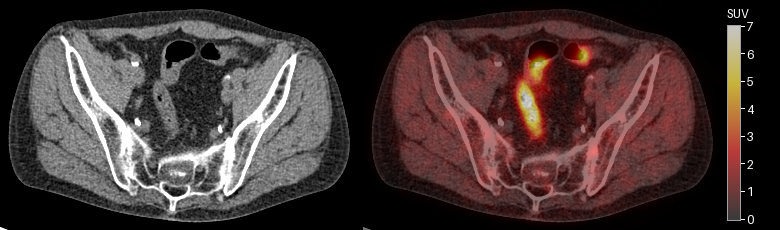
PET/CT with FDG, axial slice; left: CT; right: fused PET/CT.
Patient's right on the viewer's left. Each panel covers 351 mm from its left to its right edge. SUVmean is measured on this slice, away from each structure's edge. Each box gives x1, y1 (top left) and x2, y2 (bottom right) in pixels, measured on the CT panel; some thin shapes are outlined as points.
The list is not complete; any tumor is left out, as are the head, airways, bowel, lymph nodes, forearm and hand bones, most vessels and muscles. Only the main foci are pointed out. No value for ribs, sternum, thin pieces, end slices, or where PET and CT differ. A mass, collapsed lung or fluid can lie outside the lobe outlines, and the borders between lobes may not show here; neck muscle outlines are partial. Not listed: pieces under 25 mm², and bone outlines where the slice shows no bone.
Pelvis.
Anatomy and uptake:
Left iliac artery: x1=223 y1=72 x2=231 y2=82
Right iliac artery: x1=130 y1=54 x2=139 y2=65
Left iliac vein: x1=221 y1=83 x2=229 y2=102
Right iliac vein: x1=133 y1=66 x2=143 y2=83
Left paraspinal muscles: x1=183 y1=198 x2=206 y2=208
Right paraspinal muscles: x1=140 y1=189 x2=165 y2=207; mean SUV 0.6
Left gluteus maximus: outline 306,154 319,158 313,171 270,188 246,202 229,205 229,201 258,175; mean SUV 0.9
Right gluteus maximus: outline 40,141 54,144 111,181 122,192 122,199 109,199 50,173 36,157 36,144; mean SUV 0.8
Left gluteus medius: outline 314,67 322,78 328,111 322,137 313,145 252,170 258,154 300,113 306,83; mean SUV 1.1
Right gluteus medius: outline 44,52 51,58 57,103 73,124 99,144 102,151 99,157 90,159 70,150 60,140 44,134 36,123 32,108 33,78 36,61; mean SUV 1.1
Left gluteus minimus: outline 300,63 311,64 313,70 303,87 296,113 271,136 264,136 267,126 286,105 294,72; mean SUV 1.2
Right gluteus minimus: outline 53,46 62,49 69,86 88,115 91,130 76,122 61,100 53,66; mean SUV 1.1
Left iliopsoas muscle: x1=229 y1=44 x2=288 y2=117; mean SUV 1.0
Right iliopsoas muscle: x1=72 y1=35 x2=132 y2=106; mean SUV 0.9
Left iliac bone: outline 292,55 296,55 296,59 285,103 260,135 239,187 224,194 227,140 257,108 281,66; mean SUV 1.2
Right iliac bone: outline 61,37 82,58 95,90 125,124 129,190 118,185 113,177 92,118 73,91 66,44; mean SUV 1.1
Sacrum: x1=127 y1=129 x2=228 y2=210; mean SUV 1.0
Further areas of uptake in the abdomen or pelvis: x1=156 y1=83 x2=176 y2=131, x1=167 y1=58 x2=183 y2=78 and x1=216 y1=50 x2=224 y2=61; highest among them: peak above the display maximum of SUV 7.